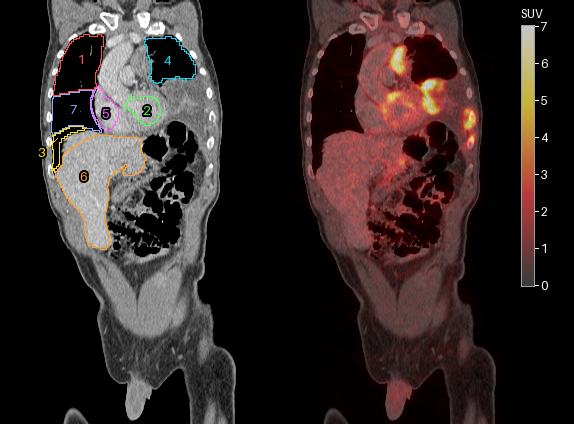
PET/CT with FDG, coronal reformat; CT on the left, PET fused with CT on the right.
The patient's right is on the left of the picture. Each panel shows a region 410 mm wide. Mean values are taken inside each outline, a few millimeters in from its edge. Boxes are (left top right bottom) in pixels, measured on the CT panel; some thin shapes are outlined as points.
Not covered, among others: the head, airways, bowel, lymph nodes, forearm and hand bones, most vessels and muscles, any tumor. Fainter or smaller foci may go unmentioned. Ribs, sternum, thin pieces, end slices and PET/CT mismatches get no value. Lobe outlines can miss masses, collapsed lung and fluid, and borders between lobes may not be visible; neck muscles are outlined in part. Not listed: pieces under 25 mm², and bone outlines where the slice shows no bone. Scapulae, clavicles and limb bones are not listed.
The plane lies in the front part of the trunk.
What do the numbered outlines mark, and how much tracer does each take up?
1: upper lobe of the right lung, mean SUV 0.3
2: left ventricle, mean SUV 2.3
3: lower lobe of the right lung
4: upper lobe of the left lung, mean SUV 0.6
5: right atrium, mean SUV 1.0
6: liver, mean SUV 1.4
7: middle lobe of the right lung, mean SUV 0.3
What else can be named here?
Stomach with its contents: (129 133 170 187) and (112 195 118 202); mean SUV 0.8
Heart muscle: outline 138,88 156,90 164,99 167,107 167,117 162,122 162,125 153,130 135,130 130,125 125,113 124,109 131,111 137,121 144,126 150,126 157,121 161,113 158,99 153,95 135,97 132,92; mean SUV 2.2
Right ventricle: (111 109 134 136); mean SUV 1.5
Aorta: (98 43 132 104); mean SUV 1.1
Portal or splenic vein: (116 169 120 172)
Pulmonary artery: (119 66 134 83); mean SUV 1.1
Right ribs: (88 24 103 33) and (69 34 76 40) and (57 51 62 57) and (52 69 56 74) and (48 88 52 97) and (46 113 51 121) and (46 137 51 145) and (48 165 53 175)
Left ribs: (155 23 164 33) and (176 34 181 40) and (190 51 195 57) and (200 69 204 74) and (207 88 211 97) and (208 113 214 119) and (208 139 212 147) and (208 163 211 166)
There is a focus of increased uptake in the chest, left of the midline, next to the upper lobe of the left lung (peak above the display maximum of SUV 7), at (158 79 184 113). A focus of increased uptake lies in the chest, left of the midline, next to the upper lobe of the left lung and the aorta, at (129 45 147 74); peak above the display maximum of SUV 7. Focal uptake in the chest, left of the midline, at (202 109 215 130): SUV up to 5.7 here. Focal uptake in the lower chest or upper abdomen, left of the midline, next to a left rib, at (209 133 214 140): SUV up to 4.5 here.